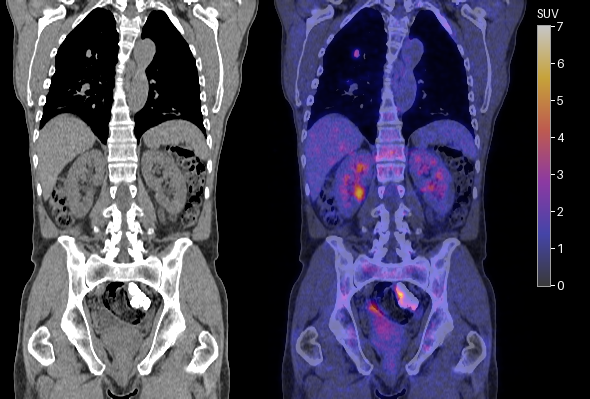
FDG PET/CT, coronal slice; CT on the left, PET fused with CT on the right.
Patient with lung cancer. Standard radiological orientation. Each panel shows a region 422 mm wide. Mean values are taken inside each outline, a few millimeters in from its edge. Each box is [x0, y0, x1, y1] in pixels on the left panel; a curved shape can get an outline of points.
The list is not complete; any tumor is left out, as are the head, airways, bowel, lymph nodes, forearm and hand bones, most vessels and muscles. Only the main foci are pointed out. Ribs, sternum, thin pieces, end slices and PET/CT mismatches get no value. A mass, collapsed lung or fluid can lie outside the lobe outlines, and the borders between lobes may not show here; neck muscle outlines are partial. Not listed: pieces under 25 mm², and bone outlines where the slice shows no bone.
The plane lies in the back part of the trunk.
Outlined structures:
Left kidney: [141, 152, 186, 213]; mean SUV 1.8, similar to the liver
Right kidney: [63, 150, 103, 214]; mean SUV 1.9, above the liver
Liver: [37, 116, 95, 198]; mean SUV 1.6
Lower lobe of the left lung: [134, 62, 204, 139]; mean SUV 0.4, well below the liver
Lower lobe of the right lung: [40, 58, 116, 143]; mean SUV 0.5, well below the liver
Middle lobe of the right lung: [49, 81, 66, 89]
Upper lobe of the left lung: [141, 11, 196, 76]; mean SUV 0.3, well below the liver
Upper lobe of the right lung: [51, 7, 117, 80]; mean SUV 0.4, well below the liver
Spleen: [143, 122, 205, 158]; mean SUV 1.3, below the liver
Aorta: [128, 39, 154, 111]; mean SUV 1.1, below the liver
Left gluteus maximus: [196, 390, 201, 398]
Right gluteus maximus: [42, 384, 47, 394]
Left gluteus medius: [182, 245, 218, 329]; mean SUV 0.8
Right gluteus medius: [29, 242, 64, 329]; mean SUV 0.8
Left gluteus minimus: outline 180,296 182,296 186,303 196,324 195,329 191,329 185,319
Right gluteus minimus: outline 65,287 66,299 62,316 57,325 49,327 49,320 56,314 62,304 62,292
Left psoas muscle: outline 138,180 142,184 148,199 150,200 153,213 151,213 149,208 141,201 140,182
Right psoas muscle: [98, 185, 106, 207]
Left iliac bone, acetabulum and ischium: outline 178,238 187,238 190,242 181,257 177,279 177,302 184,327 182,331 177,333 174,342 151,365 150,372 140,374 138,372 138,363 146,357 151,349 152,339 164,308 163,296 157,291 161,282 162,257 168,254; mean SUV 1.5
Right iliac bone, acetabulum and ischium: outline 59,236 71,236 74,238 76,248 83,253 83,280 88,289 81,298 81,308 83,309 83,316 90,335 90,346 93,348 95,357 104,365 100,374 94,374 89,370 82,356 79,355 77,348 63,331 62,318 65,314 69,297 69,273 67,253 65,247 59,241; mean SUV 1.4
Sacrum: [85, 253, 161, 289]; mean SUV 1.7
Left clavicle: [185, 0, 197, 3]
Right clavicle: [59, 0, 72, 3]
Left femur: [186, 332, 217, 374] and [177, 333, 181, 336]; mean SUV 0.6
Right femur: [27, 326, 53, 364]; mean SUV 0.6
Left scapula: outline 198,0 204,9 205,7 213,7 217,13 216,40 222,62 222,95 217,111 213,111 213,107 219,83 218,52 212,28 195,16 193,12 194,4; mean SUV 0.9
Right scapula: outline 59,2 61,2 61,3 63,4 64,6 64,16 63,16 62,18 60,18 59,20 54,20 53,21 51,21 50,23 48,23 47,25 45,25 44,27 42,28 39,34 39,36 37,39 37,42 36,43 36,46 35,47 35,50 34,51 34,55 33,56 33,59 31,60 31,66 30,67 30,70 29,71 29,80 28,81 28,87 29,88 29,93 30,94 30,98 31,99 31,104 30,106 29,106 27,102 27,81 28,80 28,77 29,76 29,66 30,65 30,60 32,57 32,54 34,53 34,47 35,46 35,41 37,40 37,36 38,35 38,21 41,16 41,13 42,13 43,11 44,11 45,9 47,8 47,7 51,7 51,8 53,9 54,7 57,7 59,5; mean SUV 1.0
Vertebrae (parts of 17 levels): [120, 0, 126, 1] and [135, 0, 142, 3] and [110, 0, 125, 10] and [136, 0, 153, 10] and [119, 15, 139, 31] and [119, 32, 136, 46] and [118, 45, 131, 57] and [117, 56, 126, 68] and [116, 69, 121, 80] and [114, 82, 123, 95] and [112, 96, 127, 110] and [109, 111, 133, 125] and [108, 126, 135, 141] and [108, 144, 137, 160] and [109, 165, 136, 181] and [110, 185, 115, 198] and [129, 185, 135, 196] and [102, 202, 121, 231] and [126, 202, 142, 231] and [106, 221, 121, 246] and [126, 221, 140, 246] and [148, 229, 153, 233] and [101, 240, 118, 256] and [127, 240, 145, 256]; mean SUV 1.8
Right ribs: [95, 0, 108, 6] and [73, 13, 86, 27] and [114, 13, 119, 21] and [60, 36, 64, 42] and [51, 49, 56, 55] and [49, 66, 54, 76] and [44, 79, 50, 87] and [39, 96, 45, 104] and [36, 111, 41, 121] and [34, 129, 37, 141] and [34, 155, 36, 168] and [37, 184, 40, 194]
Left ribs: outline 154,2 159,2 169,9 170,14 175,17 178,22 182,33 175,27 173,22 169,20 167,13 162,8 152,6 and [140, 17, 145, 23] and [190, 45, 194, 53] and [196, 58, 200, 70] and [199, 77, 203, 85] and [199, 92, 204, 100] and [201, 105, 206, 115] and [204, 120, 208, 128] and [207, 135, 210, 147] and [207, 161, 210, 171] and [204, 187, 207, 198]
Increased uptake in or close to the right kidney lies at [87, 185, 94, 198] and [89, 165, 94, 169]; highest among them: SUV up to 5.7 here.
Focal uptake in the right lung field, in or next to the upper lobe of the right lung, at [86, 51, 89, 55]: SUV up to 3.1 here.
Further areas of uptake in the abdomen or pelvis: [129, 292, 134, 297] and [102, 305, 108, 310]; brightest of these: SUV up to 5.5 here.